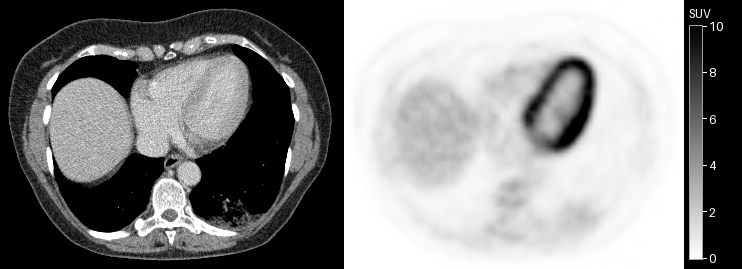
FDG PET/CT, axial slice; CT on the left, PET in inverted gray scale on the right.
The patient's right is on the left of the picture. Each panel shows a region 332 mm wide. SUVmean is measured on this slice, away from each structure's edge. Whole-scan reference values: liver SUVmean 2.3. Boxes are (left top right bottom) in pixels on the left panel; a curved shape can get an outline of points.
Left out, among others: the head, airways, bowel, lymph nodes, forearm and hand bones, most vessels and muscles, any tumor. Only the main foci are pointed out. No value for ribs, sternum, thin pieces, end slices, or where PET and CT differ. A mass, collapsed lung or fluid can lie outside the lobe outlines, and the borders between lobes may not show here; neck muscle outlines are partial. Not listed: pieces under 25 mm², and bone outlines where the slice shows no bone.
Lower chest and upper abdomen.
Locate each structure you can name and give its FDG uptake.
Liver at (74 99 113 120). The left lower lobe is at (190 85 292 216), SUVmean about 0.6, well below the liver. The right lower lobe is at (55 155 163 231), SUVmean about 0.5, well below the liver. The right middle lobe is at (52 55 135 94), SUVmean about 0.5, well below the liver. The left upper lobe is at outline 235,45 260,55 285,84 273,85 259,96 253,96 252,72 233,50, SUVmean about 0.5, well below the liver. The myocardium is at outline 225,55 235,55 247,65 251,80 249,99 236,130 220,144 207,146 201,141 224,130 239,107 244,72 236,62 227,61 216,68 201,100 188,114 184,129 176,116 208,69, SUVmean about 9.6, well above the liver. Right atrium, (131 91 174 150), SUVmean about 1.6, below the liver. The left ventricle is at (186 62 243 140), SUVmean about 4.2, above the liver. The right ventricle is at (147 55 218 116), SUVmean about 2.1, similar to the liver. Aorta (176 162 200 185): SUVmean about 1.6, below the liver. Inferior vena cava: (136 137 168 156). Left deep back muscles, (176 229 218 248), SUVmean about 1.3. The right deep back muscles are at (126 231 166 247), SUVmean about 1.5. Vertebrae (parts of two levels), (138 178 200 236) and (167 231 174 242), SUVmean about 2.4. Right ribs at (79 48 94 56) and (47 72 57 87) and (44 106 49 122) and (47 148 52 171) and (136 220 143 229) and (89 231 127 238). Left ribs: (243 39 263 56) and (283 72 292 85) and (292 105 299 119) and (286 148 291 173) and outline 187,207 197,219 205,224 223,231 237,233 213,234 201,230 186,212.